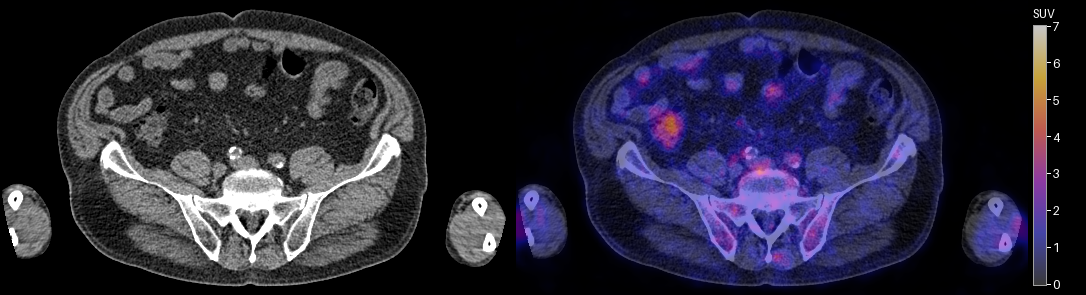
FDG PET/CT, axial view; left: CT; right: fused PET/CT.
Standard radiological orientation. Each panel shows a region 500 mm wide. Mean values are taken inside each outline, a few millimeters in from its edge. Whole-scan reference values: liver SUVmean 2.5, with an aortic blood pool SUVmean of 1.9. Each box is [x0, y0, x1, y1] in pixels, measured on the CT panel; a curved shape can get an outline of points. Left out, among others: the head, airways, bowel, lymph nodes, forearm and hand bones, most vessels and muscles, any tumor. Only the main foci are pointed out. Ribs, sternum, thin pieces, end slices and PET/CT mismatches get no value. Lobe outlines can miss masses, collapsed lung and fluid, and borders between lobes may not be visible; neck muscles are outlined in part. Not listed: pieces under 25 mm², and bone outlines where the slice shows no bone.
The slice passes through the pelvis.
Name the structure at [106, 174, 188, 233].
Right gluteus medius, SUVmean 0.8.
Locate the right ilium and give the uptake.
Outline 112,141 119,144 128,163 144,178 165,185 175,193 191,194 200,217 210,225 220,241 217,260 212,260 195,241 191,225 170,193 156,184 126,177 103,166 101,154; SUVmean 1.7.
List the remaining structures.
Left iliopsoas: [289, 141, 376, 190]; SUVmean 1.0
Left deep back muscles: [258, 234, 282, 266]; SUVmean 1.6
Left gluteus maximus: [306, 225, 376, 263]; SUVmean 0.6
Left iliac artery: [269, 153, 285, 167]
Right gluteus maximus: [126, 224, 197, 264]; SUVmean 0.7
Right iliopsoas: [134, 151, 208, 192]; SUVmean 1.2
Sacrum: outline 231,187 241,191 276,187 284,198 305,194 305,203 302,209 295,209 283,224 272,224 254,245 252,255 250,238 237,232 230,221 221,226 213,215 198,209 194,203 195,194 200,198 216,199 223,195 224,188; SUVmean 1.8
Right iliac artery: [228, 147, 242, 158]
Left gluteus medius: [315, 162, 397, 233]; SUVmean 0.8
Left iliac vein: [234, 156, 259, 167]
Vertebra: [241, 170, 268, 175]
Right iliac vein: [212, 162, 225, 177]
Left ilium: outline 385,133 396,139 399,153 382,169 331,190 319,202 308,243 288,260 284,241 308,203 309,193 327,190 364,170; SUVmean 1.9
Right deep back muscles: [221, 234, 247, 267]; SUVmean 1.0
There is increased uptake outside the named organs at [150, 117, 159, 132] (peak SUV 4.9 in this picture).